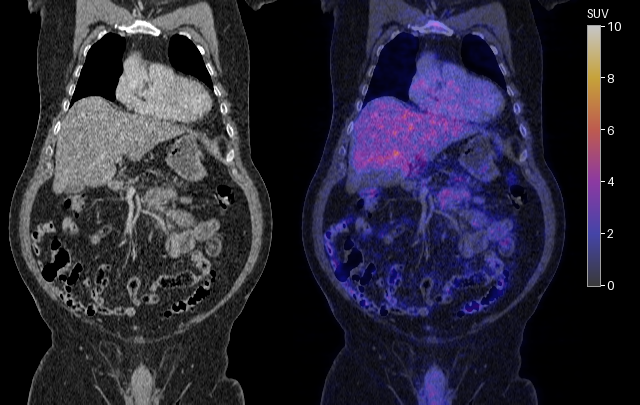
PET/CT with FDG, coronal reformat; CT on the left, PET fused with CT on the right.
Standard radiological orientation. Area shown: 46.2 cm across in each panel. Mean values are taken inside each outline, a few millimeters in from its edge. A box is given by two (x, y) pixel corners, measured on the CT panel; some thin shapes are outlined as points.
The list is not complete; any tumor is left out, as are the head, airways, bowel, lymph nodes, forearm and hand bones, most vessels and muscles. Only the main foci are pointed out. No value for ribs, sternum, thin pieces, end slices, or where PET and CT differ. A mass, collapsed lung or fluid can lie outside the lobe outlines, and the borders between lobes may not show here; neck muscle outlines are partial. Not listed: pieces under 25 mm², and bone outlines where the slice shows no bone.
The plane lies in the front part of the trunk.
[{"structure": "gallbladder", "location": "(64, 186)-(83, 192)", "uptake": "mean SUV 1.9, below the liver"}, {"structure": "liver", "location": "(53, 97)-(184, 192)", "uptake": "mean SUV 2.9"}, {"structure": "middle lobe of the right lung", "location": "(71, 77)-(118, 104)", "uptake": "mean SUV 0.6, well below the liver"}, {"structure": "upper lobe of the left lung", "location": "(169, 36)-(212, 89)", "uptake": "mean SUV 0.5, well below the liver"}, {"structure": "upper lobe of the right lung", "location": "(80, 34)-(123, 78)", "uptake": "mean SUV 0.7, well below the liver"}, {"structure": "pancreas", "location": "outline (143, 172) (145, 174) (144, 177) (142, 177) (141, 175) (135, 183) (132, 183) (127, 187) (126, 190) (122, 190) (120, 192) (120, 187) (124, 185) (124, 182) (126, 182) (130, 178) (135, 178) and (169, 176)-(185, 186) and (153, 172)-(168, 181)"}, {"structure": "stomach with its contents", "location": "(166, 135)-(205, 181)", "uptake": "mean SUV 1.2, below the liver"}, {"structure": "heart muscle", "location": "(162, 79)-(210, 121)", "uptake": "mean SUV 2.1, below the liver"}, {"structure": "right atrium", "location": "(114, 75)-(140, 110)", "uptake": "mean SUV 2.3, below the liver"}, {"structure": "left ventricle", "location": "(181, 88)-(205, 111)", "uptake": "mean SUV 2.3, below the liver"}, {"structure": "right ventricle", "location": "(136, 69)-(187, 121)", "uptake": "mean SUV 2.5, similar to the liver"}, {"structure": "aorta", "location": "(123, 54)-(146, 95)", "uptake": "mean SUV 2.0, below the liver"}, {"structure": "portal or splenic vein", "location": "(115, 156)-(121, 162)"}, {"structure": "pulmonary artery", "location": "(148, 64)-(165, 76)", "uptake": "mean SUV 1.9, below the liver"}, {"structure": "sternum", "location": "(123, 21)-(158, 35)"}, {"structure": "right ribs", "location": "(98, 30)-(105, 38) and (84, 45)-(89, 55) and (75, 66)-(81, 76) and (68, 86)-(74, 95) and (64, 101)-(69, 110) and (54, 122)-(59, 134) and (46, 146)-(51, 153)"}, {"structure": "left ribs", "location": "(180, 32)-(190, 38) and (197, 47)-(203, 53) and (206, 64)-(212, 74) and (214, 86)-(219, 95) and (220, 103)-(226, 113) and (227, 126)-(232, 136) and (227, 150)-(232, 160)"}]